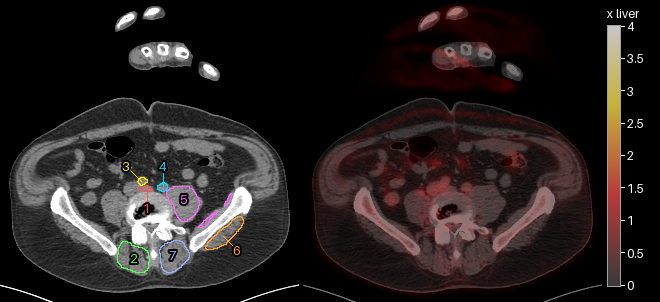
[18F]FDG PET/CT, axial view; CT on the left, PET fused with CT on the right.
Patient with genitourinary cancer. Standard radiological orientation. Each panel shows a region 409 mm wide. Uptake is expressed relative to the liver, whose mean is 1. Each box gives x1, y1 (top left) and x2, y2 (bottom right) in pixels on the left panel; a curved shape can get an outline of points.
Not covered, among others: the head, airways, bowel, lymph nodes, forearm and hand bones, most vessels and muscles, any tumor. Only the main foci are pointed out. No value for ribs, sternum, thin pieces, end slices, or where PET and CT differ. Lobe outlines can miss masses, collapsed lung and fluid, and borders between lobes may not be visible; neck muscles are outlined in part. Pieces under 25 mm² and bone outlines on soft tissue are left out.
Level of the iliac crests.
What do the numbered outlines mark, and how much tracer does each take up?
1: left common iliac vein
2: right deep back muscles, mean uptake 0.3 times the liver's
3: right common iliac artery
4: left common iliac artery
5: left iliopsoas, mean uptake 0.2 times the liver's
6: left gluteus medius, mean uptake 0.2 times the liver's
7: left deep back muscles, mean uptake 0.2 times the liver's
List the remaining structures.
Right common iliac vein: x1=125 y1=182 x2=138 y2=194; mean uptake 0.7 times the liver's
Right gluteus medius: outline 55,218 61,218 81,231 94,240 102,250 94,251 67,235 55,223; mean uptake 0.2 times the liver's
Right psoas: x1=103 y1=191 x2=125 y2=225; mean uptake 0.3 times the liver's
Right iliacus: x1=89 y1=223 x2=104 y2=233
Left ilium: outline 239,188 243,188 251,197 249,210 244,214 237,214 214,231 195,251 191,249 191,239 227,210 236,189; mean uptake 0.5 times the liver's
Right ilium: outline 60,188 68,197 73,212 84,223 113,243 116,248 113,255 110,255 96,240 68,219 52,211 52,197; mean uptake 0.5 times the liver's
Vertebrae (parts of two levels): x1=130 y1=204 x2=136 y2=218 and outline 153,215 165,215 164,219 167,223 183,228 184,233 179,234 172,228 170,230 171,238 168,239 161,230 156,229 160,225 159,222 146,219 and x1=132 y1=225 x2=144 y2=242 and x1=156 y1=231 x2=166 y2=239 and x1=137 y1=232 x2=145 y2=242 and x1=151 y1=251 x2=156 y2=258; mean uptake 0.4 times the liver's